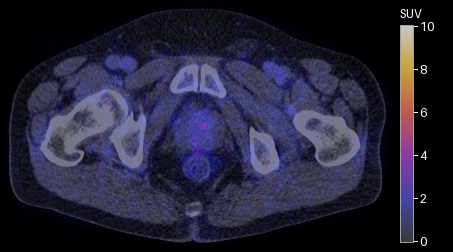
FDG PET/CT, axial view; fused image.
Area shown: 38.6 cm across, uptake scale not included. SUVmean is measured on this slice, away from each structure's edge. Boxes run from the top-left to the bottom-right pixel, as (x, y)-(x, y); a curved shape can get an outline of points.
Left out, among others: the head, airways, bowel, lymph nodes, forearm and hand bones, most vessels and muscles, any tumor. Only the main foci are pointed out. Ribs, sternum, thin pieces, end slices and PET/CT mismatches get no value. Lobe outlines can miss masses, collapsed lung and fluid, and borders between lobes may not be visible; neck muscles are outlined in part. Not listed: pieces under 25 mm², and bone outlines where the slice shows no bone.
The slice passes through the pelvis.
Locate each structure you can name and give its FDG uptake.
| Structure | Location | Uptake |
|---|---|---|
| left femoral artery | (283, 69)-(287, 75) | - |
| right femoral artery | (106, 55)-(119, 68) | - |
| left femoral vein | (267, 64)-(276, 72) | - |
| right femoral vein | (120, 56)-(136, 71) | - |
| left gluteus maximus | (211, 164)-(357, 223) | SUVmean 0.6 |
| right gluteus maximus | (40, 167)-(174, 222) | SUVmean 0.6 |
| left iliopsoas | (292, 81)-(319, 106) | SUVmean 0.9 |
| right iliopsoas | (80, 64)-(109, 88) | SUVmean 0.8 |
| left ischium | (249, 127)-(279, 176) | SUVmean 0.8 |
| left hip bone | (200, 64)-(225, 97) | SUVmean 1.2 |
| right ischium | (110, 115)-(145, 168) | SUVmean 0.7 |
| right pubic bone | (171, 64)-(197, 92) | SUVmean 1.2 |
| coccyx or lowest sacrum | (189, 201)-(199, 216) | - |
| left femur | (292, 110)-(359, 166) | SUVmean 0.5 |
| right femur | (41, 88)-(128, 166) | SUVmean 0.5 |